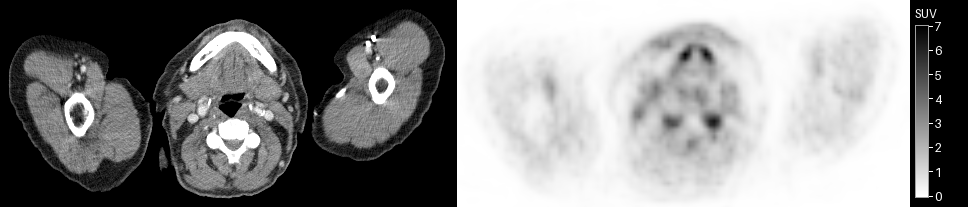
PET/CT with FDG, axial view; CT on the left, PET in inverted gray scale on the right.
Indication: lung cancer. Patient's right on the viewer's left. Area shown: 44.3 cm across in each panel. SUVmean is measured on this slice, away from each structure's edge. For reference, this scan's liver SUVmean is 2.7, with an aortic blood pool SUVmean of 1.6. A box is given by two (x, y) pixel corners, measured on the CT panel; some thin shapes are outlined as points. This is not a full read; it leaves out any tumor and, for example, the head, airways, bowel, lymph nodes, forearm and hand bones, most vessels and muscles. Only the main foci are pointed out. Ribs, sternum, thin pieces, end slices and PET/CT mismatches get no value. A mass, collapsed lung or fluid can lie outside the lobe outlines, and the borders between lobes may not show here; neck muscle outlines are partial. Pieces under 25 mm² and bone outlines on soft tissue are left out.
Level of the middle cervical spine.
[{"structure": "left humerus", "location": "(369, 67)-(394, 104)", "uptake": "SUVmean 1.1"}, {"structure": "right humerus", "location": "(65, 93)-(93, 136)", "uptake": "SUVmean 0.5"}, {"structure": "cervical vertebrae (parts of two levels)", "location": "(222, 119)-(242, 134) and outline (243, 122) (247, 124) (248, 135) (258, 135) (258, 144) (253, 148) (248, 146) (238, 161) (229, 163) (228, 155) (219, 148) (211, 148) (206, 138) (209, 133) (219, 136) (219, 125) (229, 135) (235, 135)"}]
A focus of increased uptake lies at the level of the middle of the neck, over 4 cm in front of the spine, near the midline, at (222, 45)-(237, 63); peak above SUV 7, the top of the scale. A focus of increased uptake lies at the level of the middle of the neck, over 4 cm in front of the spine, at (242, 46)-(255, 63); peak SUV 6.8 in this picture. Focal uptake at the level of the middle of the neck, left of the midline, next to the spine, at (247, 114)-(263, 130): peak SUV 6.4 in this picture. There is a focus of increased uptake at the level of the middle of the neck, right of the midline, next to the spine (peak SUV 4.9 in this picture), at (207, 116)-(222, 128).